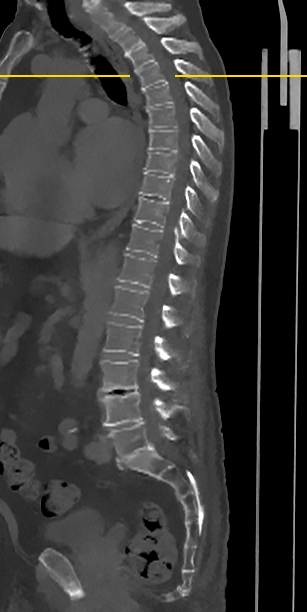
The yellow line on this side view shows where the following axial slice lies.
The line runs through the body of T4.
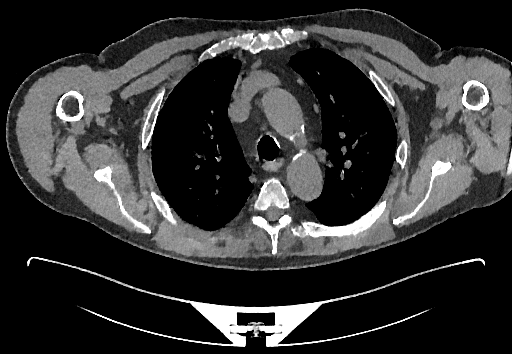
Transverse CT slice, soft-tissue window.
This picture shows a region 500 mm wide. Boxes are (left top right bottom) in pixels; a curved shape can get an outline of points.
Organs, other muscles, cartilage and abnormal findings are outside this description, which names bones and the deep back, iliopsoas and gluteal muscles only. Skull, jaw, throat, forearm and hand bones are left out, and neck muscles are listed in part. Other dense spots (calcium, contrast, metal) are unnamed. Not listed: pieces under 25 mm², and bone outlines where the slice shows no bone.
[{"structure": "T4", "location": "(254 180 290 210) and (254 220 279 255) and (281 220 290 227)"}, {"structure": "part of T5", "location": "(291 226 307 236) and (280 216 290 222) and (254 217 267 222)"}, {"structure": "left rib 3", "location": "(368 68 393 104)"}, {"structure": "left rib 4", "location": "(397 139 407 165)"}, {"structure": "left rib 5", "location": "outline 386,199 379,216 357,233 317,236 308,233 298,221 304,219 332,228 348,226"}, {"structure": "right rib 2", "location": "(201 45 216 58)"}, {"structure": "right rib 3", "location": "outline 164,86 165,91 153,128 143,145 141,139 147,112"}, {"structure": "right rib 4", "location": "(151 189 173 222)"}, {"structure": "sternum", "location": "(247 31 283 52)"}, {"structure": "left humerus", "location": "(464 79 489 109)"}, {"structure": "right humerus", "location": "(57 90 83 120)"}, {"structure": "left scapula", "location": "outline 439,161 444,164 449,162 450,169 433,180 429,195 420,209 410,218 396,224 394,220 412,213 422,203 430,187 433,167"}, {"structure": "right scapula", "location": "outline 106,167 111,170 112,184 126,212 136,222 145,225 148,232 136,226 124,215 112,188 95,178 96,171"}, {"structure": "left paraspinal muscles", "location": "(280 231 313 250)"}, {"structure": "right paraspinal muscles", "location": "(235 229 270 251)"}]